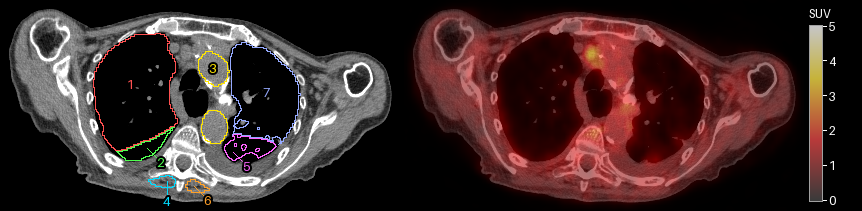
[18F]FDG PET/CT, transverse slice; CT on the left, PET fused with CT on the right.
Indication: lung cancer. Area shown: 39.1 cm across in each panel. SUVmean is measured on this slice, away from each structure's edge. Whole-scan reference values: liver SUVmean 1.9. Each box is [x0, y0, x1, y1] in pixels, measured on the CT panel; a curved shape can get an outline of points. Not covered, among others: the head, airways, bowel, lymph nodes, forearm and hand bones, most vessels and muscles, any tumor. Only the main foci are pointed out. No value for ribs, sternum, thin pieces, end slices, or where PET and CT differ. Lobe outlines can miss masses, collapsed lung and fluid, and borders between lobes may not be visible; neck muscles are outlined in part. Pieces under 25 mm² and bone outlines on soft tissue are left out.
The slice passes through the chest.
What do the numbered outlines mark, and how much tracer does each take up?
1: right upper lobe, SUVmean about 0.5, well below the liver
2: right lower lobe
3: aorta, SUVmean about 1.6, below the liver
4: right deep back muscles
5: left lower lobe
6: left deep back muscles
7: left upper lobe, SUVmean about 0.5, well below the liver
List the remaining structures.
Pulmonary artery: [224, 102, 229, 110]
Left humerus: [343, 62, 372, 97]; SUVmean about 0.5
Right humerus: [30, 17, 69, 62]; SUVmean about 0.4
Left scapula: outline 334,110 333,120 318,127 312,133 307,147 299,158 285,171 262,185 263,179 276,175 298,156 307,143 315,120
Right scapula: outline 66,56 70,57 68,78 76,91 82,131 98,159 110,168 110,172 91,154 80,132 74,103 59,87 53,64
Sternum: [176, 17, 232, 38]
Vertebrae (parts of two levels): [171, 125, 200, 150] and outline 173,148 183,151 175,158 175,166 181,173 191,166 191,158 185,153 194,154 198,169 215,183 211,186 197,177 179,178 172,174 151,177 148,171 166,164 and [176, 181, 183, 190]; SUVmean about 1.9
Right ribs: [145, 27, 151, 33] and [118, 31, 133, 41] and [93, 54, 101, 61] and [87, 73, 93, 80] and [87, 91, 92, 103] and [90, 119, 97, 133] and [160, 150, 168, 160] and [105, 153, 121, 166]
Left ribs: [247, 34, 258, 44] and [273, 50, 287, 64] and [296, 74, 304, 84] and [299, 98, 304, 107] and [293, 119, 300, 133] and [278, 148, 287, 163] and outline 202,153 207,163 222,175 252,176 260,181 240,185 217,180 198,163 198,157
A focus of increased uptake lies in the chest, near the midline, at [183, 48, 192, 60]; peak SUV 3.3 in this picture.